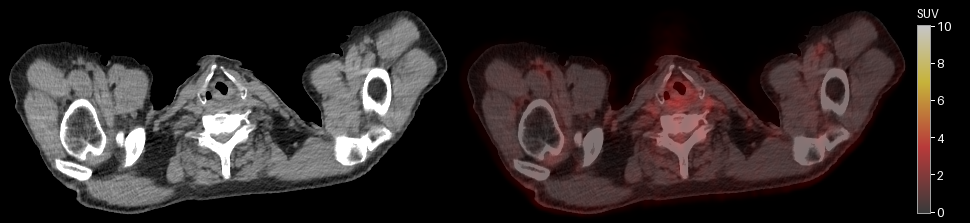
[18F]FDG PET/CT, transverse slice; CT on the left, PET fused with CT on the right.
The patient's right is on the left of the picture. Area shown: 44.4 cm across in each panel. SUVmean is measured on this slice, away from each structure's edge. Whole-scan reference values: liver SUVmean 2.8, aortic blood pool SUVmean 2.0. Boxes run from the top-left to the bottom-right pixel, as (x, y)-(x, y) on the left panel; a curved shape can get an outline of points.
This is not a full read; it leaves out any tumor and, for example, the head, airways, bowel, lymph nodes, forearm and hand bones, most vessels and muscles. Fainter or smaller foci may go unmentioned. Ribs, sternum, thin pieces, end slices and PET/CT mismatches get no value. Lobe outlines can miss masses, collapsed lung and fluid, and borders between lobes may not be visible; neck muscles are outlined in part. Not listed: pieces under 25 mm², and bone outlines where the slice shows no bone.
Lower neck.
Outlined structures:
- Left deep back muscles (part): (233, 147)-(262, 174); SUVmean about 0.8
- Right deep back muscles (part): (186, 152)-(217, 177); SUVmean about 0.9
- Left clavicle: (335, 137)-(366, 163); SUVmean about 0.5
- Right clavicle: (122, 129)-(143, 167); SUVmean about 0.4
- Left humerus: (363, 67)-(390, 114); SUVmean about 0.5
- Right humerus: (60, 98)-(105, 161); SUVmean about 0.4
- Left scapula: (364, 126)-(389, 149); SUVmean about 0.7
- Right scapula: (57, 160)-(90, 179) and (118, 135)-(124, 149); SUVmean about 0.5
- Cervical vertebrae (parts of two levels): (203, 112)-(248, 130) and (203, 121)-(220, 133) and outline (247, 122) (253, 128) (230, 149) (228, 177) (223, 175) (220, 154) (188, 135) (190, 132) (206, 133) (223, 144); SUVmean about 1.4